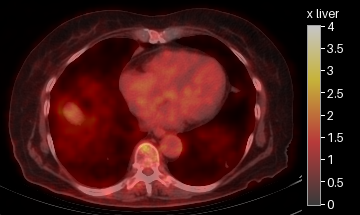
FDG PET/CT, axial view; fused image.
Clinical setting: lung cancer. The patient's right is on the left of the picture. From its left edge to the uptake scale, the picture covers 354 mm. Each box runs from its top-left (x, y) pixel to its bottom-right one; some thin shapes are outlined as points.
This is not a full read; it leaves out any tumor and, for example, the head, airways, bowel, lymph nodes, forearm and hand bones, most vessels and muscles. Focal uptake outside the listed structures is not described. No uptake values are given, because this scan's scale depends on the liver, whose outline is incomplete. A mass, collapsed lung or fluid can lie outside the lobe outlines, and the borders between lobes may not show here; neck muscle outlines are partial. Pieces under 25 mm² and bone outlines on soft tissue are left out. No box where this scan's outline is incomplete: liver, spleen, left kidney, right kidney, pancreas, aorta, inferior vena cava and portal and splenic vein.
| Structure | Location |
|---|---|
| lower lobe of the left lung | (168, 92) to (254, 185) |
| lower lobe of the right lung | (49, 87) to (143, 186) |
| middle lobe of the right lung | (51, 39) to (136, 93) |
| upper lobe of the left lung | outline (192, 36) (209, 36) (225, 45) (244, 67) (253, 83) (254, 93) (237, 91) (228, 69) (218, 58) (203, 48) (181, 40) |
| heart muscle | outline (197, 56) (210, 56) (221, 64) (225, 75) (224, 90) (210, 115) (188, 122) (185, 118) (202, 111) (213, 99) (219, 85) (217, 67) (206, 60) (196, 62) (187, 71) (182, 84) (167, 99) (164, 91) (182, 66) |
| left atrium | (148, 103) to (182, 126) |
| right atrium | (119, 70) to (161, 115) |
| left ventricle | (168, 61) to (218, 117) |
| right ventricle | (144, 50) to (197, 91) |
| left paraspinal muscles | (153, 182) to (182, 197) |
| right paraspinal muscles | (120, 183) to (144, 197) |
| sternum | (146, 30) to (168, 42) |
| vertebrae (parts of two levels) | (127, 143) to (168, 188) and (146, 183) to (150, 193) |
| right ribs | (67, 49) to (85, 64) and (46, 78) to (54, 92) and (44, 101) to (48, 115) and (48, 135) to (56, 159) and outline (126, 179) (125, 184) (119, 189) (100, 195) (86, 193) (77, 187) (104, 190) |
| left ribs | (232, 49) to (246, 64) and (253, 78) to (260, 91) and (255, 105) to (259, 119) and (244, 134) to (252, 156) and outline (166, 175) (192, 187) (217, 184) (213, 188) (204, 191) (186, 190) (171, 183) |